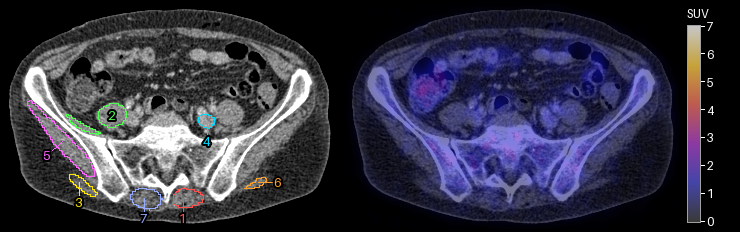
FDG PET/CT, axial slice; CT on the left, PET fused with CT on the right.
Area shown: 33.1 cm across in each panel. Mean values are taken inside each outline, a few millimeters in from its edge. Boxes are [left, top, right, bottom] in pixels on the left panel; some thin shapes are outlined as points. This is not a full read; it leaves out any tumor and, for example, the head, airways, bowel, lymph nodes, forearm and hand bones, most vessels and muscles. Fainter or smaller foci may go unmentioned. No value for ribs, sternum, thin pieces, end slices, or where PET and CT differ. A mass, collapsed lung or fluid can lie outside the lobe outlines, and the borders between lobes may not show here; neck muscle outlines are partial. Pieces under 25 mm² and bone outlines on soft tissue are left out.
The slice passes through the pelvis.
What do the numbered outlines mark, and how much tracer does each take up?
1: left deep back muscles, SUVmean 0.4
2: right psoas and iliacus, SUVmean 0.7
3: right gluteus maximus
4: left iliac vein
5: right gluteus medius, SUVmean 0.6
6: left gluteus maximus
7: right deep back muscles, SUVmean 0.7
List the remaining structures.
Left iliac artery: [209, 105, 215, 111]
Right iliac artery: [126, 100, 132, 108]
Right iliac vein: [126, 111, 138, 127]
Left gluteus medius: outline 307,100 312,101 312,108 305,122 257,173 241,176 241,169 255,146; SUVmean 0.5
Left iliopsoas: [213, 101, 280, 133]; SUVmean 0.9
Left ilium: outline 299,68 310,77 307,98 247,151 236,171 235,187 221,201 216,201 208,192 208,185 231,140 258,130 282,107 290,92 291,77; SUVmean 1.4
Right ilium: outline 33,67 43,70 50,98 61,115 82,133 100,137 106,142 112,162 127,186 127,192 118,201 111,201 99,190 98,174 84,146 28,95 25,76; SUVmean 1.3
Sacrum: [108, 125, 227, 201]; SUVmean 1.4